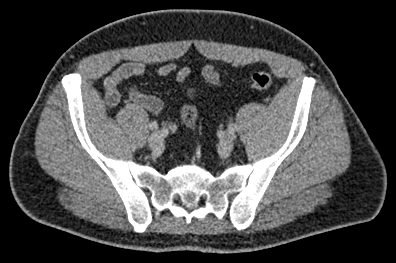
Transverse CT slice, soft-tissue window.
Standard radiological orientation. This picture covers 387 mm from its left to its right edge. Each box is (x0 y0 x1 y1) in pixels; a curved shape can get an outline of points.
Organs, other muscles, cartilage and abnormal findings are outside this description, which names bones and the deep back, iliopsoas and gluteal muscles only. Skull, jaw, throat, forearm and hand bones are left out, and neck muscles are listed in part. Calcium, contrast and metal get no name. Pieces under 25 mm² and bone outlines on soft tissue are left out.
Pelvic level.
[{"structure": "left ilium", "location": "outline 306,77 312,78 314,83 309,95 305,130 296,146 276,167 255,206 251,222 245,228 236,228 230,219 233,200 249,182 250,166 268,157 286,139 303,96"}, {"structure": "right ilium", "location": "outline 69,74 80,75 83,119 92,142 115,160 131,164 128,171 132,182 145,195 151,214 143,231 135,230 123,198 109,175 76,134 63,85 63,78"}, {"structure": "sacrum", "location": "(130 164 249 222)"}, {"structure": "left deep back muscles", "location": "(195 218 225 233)"}, {"structure": "right deep back muscles", "location": "(155 214 183 233)"}, {"structure": "left gluteus maximus", "location": "(256 186 329 227)"}, {"structure": "right gluteus maximus", "location": "(56 189 125 228)"}, {"structure": "left gluteus medius", "location": "outline 330,100 337,104 342,117 345,162 334,173 266,202 264,195 273,180 318,136 321,117"}, {"structure": "right gluteus medius", "location": "outline 47,106 57,111 63,134 72,150 111,184 119,195 119,203 101,202 56,179 39,163 35,148 36,129 39,115"}, {"structure": "left gluteus minimus", "location": "outline 317,87 325,95 326,105 316,136 302,153 286,162 306,130 310,95"}, {"structure": "right gluteus minimus", "location": "outline 59,94 65,97 72,130 85,154 79,153 64,134 59,114"}, {"structure": "left iliopsoas", "location": "(235 78 302 159)"}, {"structure": "right iliopsoas", "location": "(84 91 148 159)"}]